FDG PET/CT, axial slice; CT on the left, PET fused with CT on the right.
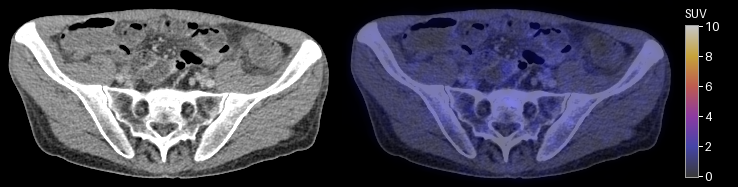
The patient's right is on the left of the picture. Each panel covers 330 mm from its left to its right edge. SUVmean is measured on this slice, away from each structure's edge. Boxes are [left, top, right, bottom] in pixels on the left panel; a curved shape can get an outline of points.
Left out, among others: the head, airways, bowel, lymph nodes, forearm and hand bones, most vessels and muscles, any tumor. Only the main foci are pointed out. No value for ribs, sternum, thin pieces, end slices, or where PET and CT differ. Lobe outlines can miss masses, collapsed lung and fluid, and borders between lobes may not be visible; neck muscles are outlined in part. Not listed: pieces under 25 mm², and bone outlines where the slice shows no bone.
The slice passes through the pelvis.
On this slice:
Right iliac artery: [116, 73, 123, 80]
Left iliac vein: [199, 77, 212, 86]
Right iliac vein: [122, 73, 129, 80]
Left deep back muscles: [168, 147, 192, 171]; SUVmean 0.7
Right deep back muscles: [133, 146, 158, 169]; SUVmean 0.7
Left gluteus maximus: outline 276,129 286,129 287,136 227,162 208,165 238,138; SUVmean 0.6
Right gluteus maximus: outline 50,121 103,141 117,157 108,159 68,145 51,131; SUVmean 0.6
Left gluteus medius: outline 313,73 320,81 317,94 301,116 289,122 264,123 238,133 239,124 253,110 297,89; SUVmean 0.8
Right gluteus medius: outline 16,64 23,64 42,83 86,110 92,126 79,128 51,116 17,79; SUVmean 0.8
Right gluteus minimus: outline 24,49 64,89 57,88 36,76 25,59 22,52
Left iliopsoas: [214, 61, 284, 91]; SUVmean 0.9
Right iliopsoas: [51, 47, 113, 83]; SUVmean 0.9
Left ilium: outline 304,40 317,44 320,57 294,82 251,106 212,156 194,159 205,130 224,109 225,95 255,93 272,86 284,74; SUVmean 1.3
Right ilium: outline 27,23 33,23 53,62 65,75 82,84 104,86 107,108 132,149 132,156 118,153 105,139 81,98 53,79 30,47 16,40 17,30; SUVmean 1.2
Sacrum: [105, 87, 224, 160]; SUVmean 1.3